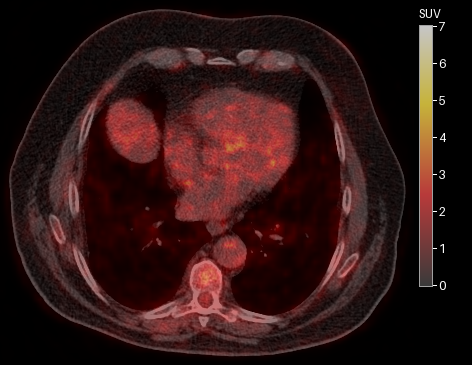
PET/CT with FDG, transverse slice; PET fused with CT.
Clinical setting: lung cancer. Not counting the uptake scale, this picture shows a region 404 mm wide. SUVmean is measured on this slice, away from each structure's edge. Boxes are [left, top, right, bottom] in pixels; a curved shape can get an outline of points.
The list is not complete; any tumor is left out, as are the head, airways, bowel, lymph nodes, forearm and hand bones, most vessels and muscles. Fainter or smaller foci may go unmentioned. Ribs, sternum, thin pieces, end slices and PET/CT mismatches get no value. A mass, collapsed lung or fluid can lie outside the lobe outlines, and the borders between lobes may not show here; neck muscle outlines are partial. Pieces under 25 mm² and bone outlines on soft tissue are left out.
Lower chest and upper abdomen.
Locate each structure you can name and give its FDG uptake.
Anatomy and uptake:
- Liver: [106, 101, 158, 161]; SUVmean about 1.9
- Left lower lobe: [232, 204, 338, 314]; SUVmean about 0.6
- Right lower lobe: [85, 153, 210, 308]; SUVmean about 0.6
- Right middle lobe: [88, 112, 111, 164] and [140, 91, 162, 120]
- Left upper lobe: [263, 81, 338, 209]; SUVmean about 0.5
- Myocardium: outline 266,102 281,102 295,112 298,140 293,157 278,180 259,189 254,182 271,169 285,146 285,119 276,112 269,112 256,121 244,140 236,143 225,138 249,112; SUVmean about 1.5
- Left atrium: [183, 164, 253, 217]; SUVmean about 1.4
- Right atrium: [162, 121, 199, 180]; SUVmean about 1.6
- Left ventricle: [220, 113, 285, 181]; SUVmean about 1.9
- Right ventricle: [192, 87, 268, 138]; SUVmean about 1.4
- Aorta: [212, 235, 247, 268] and [203, 148, 211, 157]; SUVmean about 1.7
- Left deep back muscles: [209, 316, 255, 334]; SUVmean about 0.8
- Right deep back muscles: [152, 315, 198, 334]; SUVmean about 1.3
- Left scapula: [339, 254, 357, 276]
- Right scapula: [50, 216, 64, 242]
- Sternum: [207, 57, 231, 64]
- Vertebrae (parts of two levels): outline 203,261 215,264 221,273 218,301 233,312 235,320 229,321 218,312 191,311 178,317 172,315 194,297 189,278 192,267 and [199, 316, 207, 324]; SUVmean about 2.4
- Right ribs: [79, 104, 94, 149] and [69, 184, 78, 217] and outline 74,250 79,252 84,259 85,266 98,287 99,294 107,303 95,294 89,286 85,276 80,271 and [143, 303, 177, 318]
- Left ribs: [334, 122, 344, 161] and [343, 187, 350, 214] and [320, 242, 342, 288] and [232, 308, 278, 321]